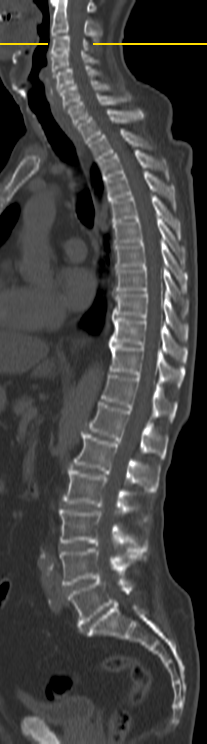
Sagittal CT along the spine; the yellow line, broken over the vertebra, marks the level of the next picture.
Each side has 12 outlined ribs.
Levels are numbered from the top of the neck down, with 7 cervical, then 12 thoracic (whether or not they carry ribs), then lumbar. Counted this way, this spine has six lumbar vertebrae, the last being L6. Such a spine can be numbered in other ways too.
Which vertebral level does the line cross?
The slice is at C3.
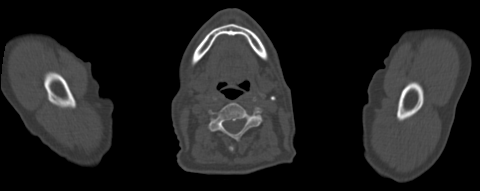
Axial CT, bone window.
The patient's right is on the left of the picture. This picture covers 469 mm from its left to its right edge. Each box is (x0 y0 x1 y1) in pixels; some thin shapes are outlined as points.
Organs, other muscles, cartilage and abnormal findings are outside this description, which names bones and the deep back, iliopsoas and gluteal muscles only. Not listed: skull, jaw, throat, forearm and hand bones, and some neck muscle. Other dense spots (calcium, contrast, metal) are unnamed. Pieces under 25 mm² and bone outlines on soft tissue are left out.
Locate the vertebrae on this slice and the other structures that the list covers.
Structures:
- C3 vertebra: (209 103 262 140)
- Left humerus: (396 81 423 121)
- Right humerus: (43 71 76 108)